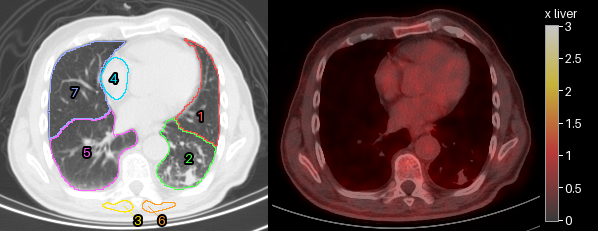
PET/CT with FDG, axial view (lung window); left: CT; right: fused PET/CT.
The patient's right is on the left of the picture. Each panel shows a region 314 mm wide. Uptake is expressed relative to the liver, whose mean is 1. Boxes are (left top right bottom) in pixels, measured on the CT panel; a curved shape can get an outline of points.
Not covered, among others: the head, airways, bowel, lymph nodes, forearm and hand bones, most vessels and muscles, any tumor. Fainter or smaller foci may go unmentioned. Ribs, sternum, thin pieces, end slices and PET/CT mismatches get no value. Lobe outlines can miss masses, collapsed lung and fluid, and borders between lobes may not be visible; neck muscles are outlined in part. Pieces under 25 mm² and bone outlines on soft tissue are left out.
Chest.
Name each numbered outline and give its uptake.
1: left upper lobe, mean uptake 0.2 times the liver's
2: left lower lobe, mean uptake 0.4 times the liver's
3: right deep back muscles
4: right atrium, mean uptake 0.7 times the liver's
5: right lower lobe, mean uptake 0.3 times the liver's
6: left deep back muscles
7: right middle lobe, mean uptake 0.2 times the liver's
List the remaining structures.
Myocardium: outline 179,52 187,53 195,59 198,77 190,98 181,106 175,106 173,101 187,89 190,82 189,64 181,60 166,75 158,74 155,70
Left atrium: (119 92 170 126); mean uptake 0.7 times the liver's
Left ventricle: (151 61 190 101); mean uptake 0.7 times the liver's
Right ventricle: (129 40 179 69); mean uptake 0.6 times the liver's
Aorta: (143 136 168 159) and (131 73 145 91); mean uptake 0.8 times the liver's
Left scapula: (226 138 245 159)
Right scapula: (27 154 48 182)
Sternum: (122 21 159 37)
Vertebrae (parts of two levels): (112 154 160 202) and (132 198 141 205); mean uptake 0.9 times the liver's
Right ribs: (44 59 52 80) and (41 92 46 107) and (40 116 46 133) and (44 145 52 168) and outline 121,182 121,188 104,199 80,197 68,192 68,190 72,190 87,193 108,193 114,190
Left ribs: (186 30 202 43) and (218 68 224 84) and (221 94 227 108) and (220 114 227 128) and (217 137 223 158) and outline 209,176 211,176 210,181 203,190 191,195 177,195 181,192 195,188 and (151 184 156 191)